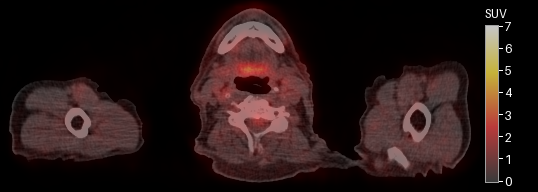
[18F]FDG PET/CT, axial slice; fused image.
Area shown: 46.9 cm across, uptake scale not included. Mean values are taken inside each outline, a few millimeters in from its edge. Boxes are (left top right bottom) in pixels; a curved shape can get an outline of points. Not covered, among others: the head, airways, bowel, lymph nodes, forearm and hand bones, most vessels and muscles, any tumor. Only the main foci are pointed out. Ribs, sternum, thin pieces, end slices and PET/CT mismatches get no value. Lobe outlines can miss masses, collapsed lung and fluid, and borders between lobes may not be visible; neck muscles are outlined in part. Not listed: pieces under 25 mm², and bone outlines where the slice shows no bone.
Level of the middle cervical spine.
[{"structure": "left deep back muscles (part)", "location": "(264 139 281 155)"}, {"structure": "left humerus", "location": "(404 102 430 141)", "uptake": "SUVmean about 0.6"}, {"structure": "right humerus", "location": "(65 108 89 137)", "uptake": "SUVmean about 0.5"}, {"structure": "left scapula", "location": "(389 148 407 166)"}, {"structure": "cervical vertebrae (parts of two levels)", "location": "outline 248,97 249,103 263,100 272,108 283,106 288,113 279,116 274,110 272,119 248,116 243,120 252,140 262,149 258,151 255,147 249,157 246,133 228,120 231,115 228,112 239,112 241,109 237,105 and (274 117 286 124) and (266 121 286 131)", "uptake": "SUVmean about 1.3"}]
Focal uptake at the level of the middle of the neck, near the midline, in front of the spine, at (240 65 265 73): peak SUV 3.5 in this picture.